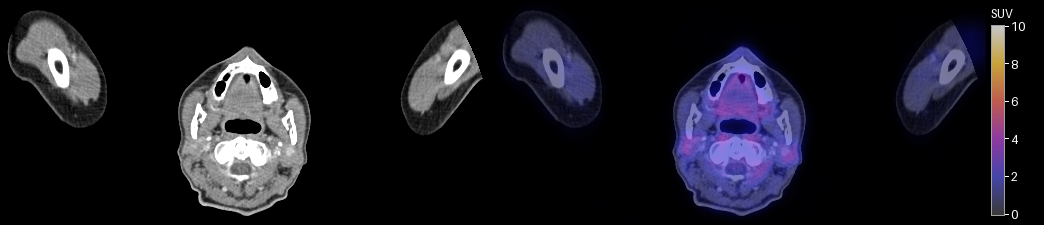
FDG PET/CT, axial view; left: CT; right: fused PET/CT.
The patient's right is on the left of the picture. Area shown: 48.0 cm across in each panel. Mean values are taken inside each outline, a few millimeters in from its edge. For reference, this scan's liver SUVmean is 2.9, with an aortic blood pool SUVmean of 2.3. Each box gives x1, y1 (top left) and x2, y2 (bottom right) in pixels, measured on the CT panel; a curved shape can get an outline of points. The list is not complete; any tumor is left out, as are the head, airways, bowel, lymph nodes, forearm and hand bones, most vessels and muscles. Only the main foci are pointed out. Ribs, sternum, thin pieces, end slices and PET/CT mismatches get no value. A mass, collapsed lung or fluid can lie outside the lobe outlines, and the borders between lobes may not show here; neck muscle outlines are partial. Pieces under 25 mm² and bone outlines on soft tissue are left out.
Level of the upper cervical spine.
Structures:
- Left humerus: x1=444 y1=49 x2=469 y2=84; SUVmean 0.8
- Right humerus: x1=48 y1=48 x2=69 y2=87; SUVmean 0.8
- Cervical vertebrae (parts of two levels): x1=214 y1=137 x2=244 y2=163 and x1=248 y1=140 x2=270 y2=164 and x1=234 y1=144 x2=249 y2=158 and x1=274 y1=151 x2=279 y2=156 and x1=236 y1=176 x2=247 y2=179; SUVmean 2.3